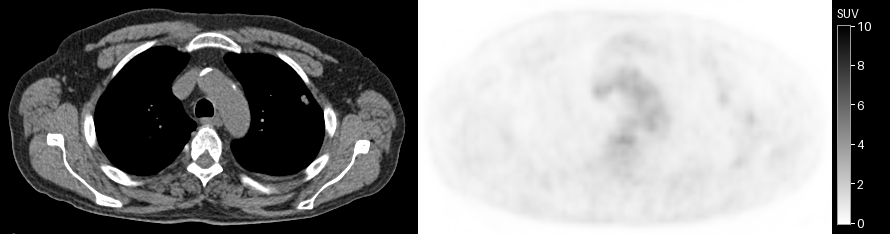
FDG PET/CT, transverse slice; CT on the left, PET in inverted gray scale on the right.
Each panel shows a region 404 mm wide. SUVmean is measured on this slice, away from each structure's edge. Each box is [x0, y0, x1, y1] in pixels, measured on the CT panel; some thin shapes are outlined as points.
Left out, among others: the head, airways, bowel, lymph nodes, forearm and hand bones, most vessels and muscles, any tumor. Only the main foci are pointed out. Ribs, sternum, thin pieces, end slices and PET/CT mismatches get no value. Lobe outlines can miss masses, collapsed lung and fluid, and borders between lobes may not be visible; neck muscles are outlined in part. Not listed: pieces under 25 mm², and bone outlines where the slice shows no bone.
Chest.
On this slice:
- Upper lobe of the left lung: [226, 54, 324, 177]; mean SUV 0.7
- Upper lobe of the right lung: [95, 47, 196, 175]; mean SUV 0.6
- Aorta: [198, 70, 248, 135]; mean SUV 2.4
- Left paraspinal muscles: [208, 176, 242, 200]; mean SUV 1.0
- Right paraspinal muscles: [166, 174, 199, 198]; mean SUV 1.1
- Left scapula: outline 359,140 369,142 368,150 357,154 346,172 316,195 310,208 300,207 302,202 312,198 349,165
- Right scapula: outline 49,134 62,136 65,159 71,170 97,192 118,201 118,206 97,202 95,194 67,168 62,150 56,145 48,144; mean SUV 0.8
- Sternum: [189, 32, 238, 50]
- Vertebra: [191, 128, 220, 161] and [188, 164, 222, 184]; mean SUV 2.5
- Right ribs: [112, 42, 151, 76] and [84, 116, 94, 146] and [103, 167, 140, 184]
- Left ribs: [280, 56, 307, 83] and [325, 108, 334, 135] and [305, 156, 327, 180] and [241, 176, 264, 189]